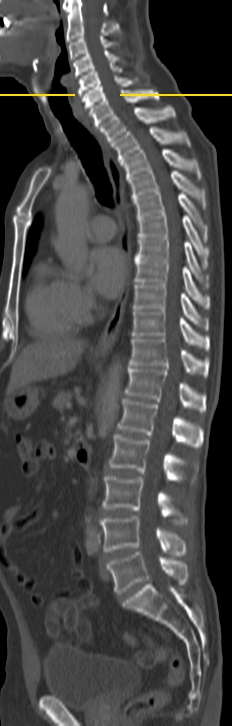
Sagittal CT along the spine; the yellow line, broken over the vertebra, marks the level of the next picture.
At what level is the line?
The line runs through the body of C6.
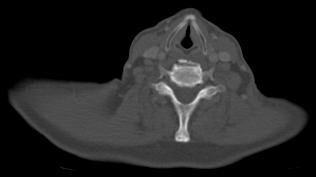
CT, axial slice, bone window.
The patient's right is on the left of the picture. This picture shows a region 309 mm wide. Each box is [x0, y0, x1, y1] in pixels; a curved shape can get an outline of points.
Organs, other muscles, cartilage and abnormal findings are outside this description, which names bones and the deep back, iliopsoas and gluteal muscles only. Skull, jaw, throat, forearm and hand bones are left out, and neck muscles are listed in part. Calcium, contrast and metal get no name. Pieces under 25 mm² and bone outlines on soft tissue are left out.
Anatomy:
C6 vertebra: [159, 62, 214, 86]
Part of C7: outline 159,82 164,82 182,104 192,102 208,85 223,85 224,90 209,98 201,96 198,99 186,122 189,140 178,141 175,136 179,129 179,114 175,104 167,93 159,93 150,86
Left deep back muscles (part): [191, 108, 221, 136]
Right deep back muscles (part): [144, 104, 174, 133]